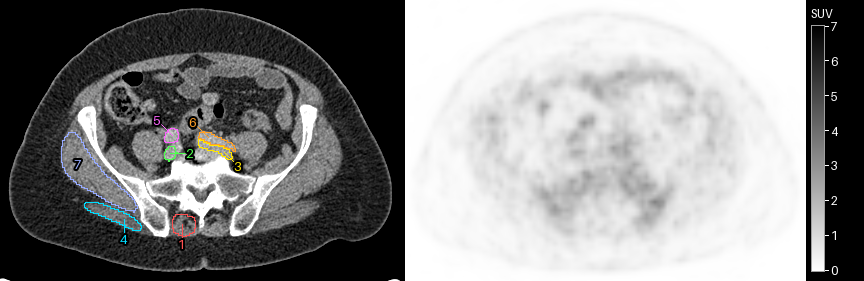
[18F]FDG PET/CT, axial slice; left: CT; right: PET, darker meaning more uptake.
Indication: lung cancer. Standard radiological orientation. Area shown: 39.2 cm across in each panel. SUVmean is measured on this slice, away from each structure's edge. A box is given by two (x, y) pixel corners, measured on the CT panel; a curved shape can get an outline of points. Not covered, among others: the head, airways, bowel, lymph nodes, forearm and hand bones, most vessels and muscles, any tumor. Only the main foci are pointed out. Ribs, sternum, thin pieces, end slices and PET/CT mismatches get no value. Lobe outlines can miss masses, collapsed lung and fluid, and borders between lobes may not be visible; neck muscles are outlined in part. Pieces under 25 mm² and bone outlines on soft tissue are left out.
Pelvic level.
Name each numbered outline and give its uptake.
1: right deep back muscles, SUVmean about 0.8
2: right iliac vein
3: left iliac vein
4: right gluteus maximus, SUVmean about 0.6
5: right iliac artery
6: left iliac artery
7: right gluteus medius, SUVmean about 0.8
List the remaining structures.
Left deep back muscles: (205, 213)-(226, 236); SUVmean about 0.6
Left gluteus maximus: (258, 200)-(317, 230); SUVmean about 0.7
Left gluteus medius: outline (321, 123) (331, 129) (337, 142) (338, 164) (334, 173) (314, 190) (267, 212) (265, 203) (275, 189) (315, 147) (316, 132); SUVmean about 0.8
Left iliacus: outline (296, 119) (300, 119) (303, 128) (303, 139) (297, 153) (283, 167) (262, 173) (259, 169) (282, 146) (292, 141); SUVmean about 0.9
Left psoas: (233, 132)-(266, 161); SUVmean about 0.8
Right psoas: (133, 131)-(161, 165); SUVmean about 0.8
Right iliacus: outline (99, 126) (103, 129) (106, 147) (120, 149) (130, 162) (144, 169) (146, 175) (125, 173) (105, 156) (98, 139); SUVmean about 0.7
Left ilium: outline (303, 104) (316, 110) (308, 149) (287, 175) (271, 188) (250, 229) (242, 235) (231, 235) (232, 214) (252, 195) (257, 179) (281, 173) (300, 152) (303, 141) (300, 107); SUVmean about 1.9
Right ilium: outline (87, 105) (93, 105) (95, 110) (96, 141) (102, 155) (120, 173) (144, 182) (147, 195) (167, 213) (167, 235) (154, 235) (142, 223) (134, 197) (91, 146) (79, 121) (79, 111); SUVmean about 1.7
Sacrum: (146, 159)-(255, 224); SUVmean about 2.0